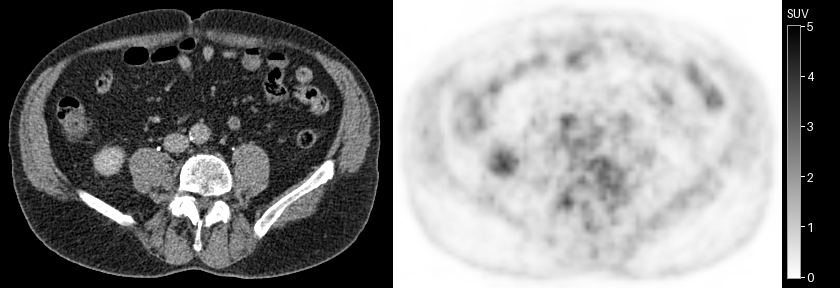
PET/CT with FDG, axial slice; CT on the left, PET in inverted gray scale on the right.
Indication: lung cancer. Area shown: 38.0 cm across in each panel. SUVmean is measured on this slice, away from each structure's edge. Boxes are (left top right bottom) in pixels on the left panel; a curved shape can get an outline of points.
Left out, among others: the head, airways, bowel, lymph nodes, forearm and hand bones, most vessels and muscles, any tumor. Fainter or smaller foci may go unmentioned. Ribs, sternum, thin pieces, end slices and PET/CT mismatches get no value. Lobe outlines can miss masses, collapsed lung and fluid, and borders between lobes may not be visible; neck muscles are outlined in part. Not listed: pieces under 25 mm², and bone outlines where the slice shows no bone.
Level of the iliac crests.
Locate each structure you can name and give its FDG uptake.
Structures:
- Right kidney: (94 147 123 175); SUVmean about 2.8
- Aorta: (189 124 210 143); SUVmean about 1.9
- Inferior vena cava: (164 133 188 152); SUVmean about 2.1
- Left deep back muscles: (206 222 253 264); SUVmean about 1.0
- Right deep back muscles: (140 214 191 261); SUVmean about 0.8
- Left gluteus medius: (275 188 328 229); SUVmean about 0.7
- Left psoas: (234 144 266 195); SUVmean about 1.1
- Right psoas: (129 148 170 193); SUVmean about 1.0
- Left ilium: outline 329,159 333,161 331,178 284,207 265,234 258,238 254,230 258,219 286,194 310,179; SUVmean about 1.1
- Right ilium: outline 77,190 85,191 130,216 134,223 126,226 107,217 81,200
- Vertebrae (parts of two levels): (180 154 231 195) and (171 198 191 213) and (180 202 197 223) and (215 202 230 218) and (206 207 226 224) and (194 222 200 249); SUVmean about 2.2